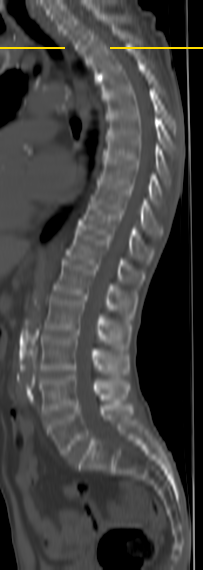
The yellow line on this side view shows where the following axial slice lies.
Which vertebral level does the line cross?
The line runs through the body of T3.
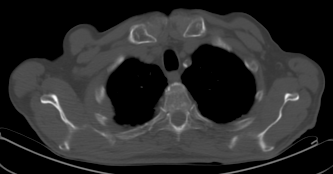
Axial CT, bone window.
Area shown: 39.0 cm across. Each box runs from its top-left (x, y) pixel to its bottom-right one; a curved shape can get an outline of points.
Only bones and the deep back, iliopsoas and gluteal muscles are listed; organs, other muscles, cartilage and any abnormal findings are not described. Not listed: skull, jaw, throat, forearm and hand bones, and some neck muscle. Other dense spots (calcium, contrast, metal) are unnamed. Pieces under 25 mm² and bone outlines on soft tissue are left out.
Part of T2: (170, 83) to (182, 86). T3 vertebra: (164, 88) to (190, 110). Part of T4 at outline (184, 109) (194, 121) (201, 123) (205, 128) (188, 128) (178, 134) (168, 129) (152, 130) (153, 126) (171, 111) (170, 120) (179, 127) (186, 119). Left 1st rib: (215, 39) to (230, 50). The left 2nd rib is at (246, 62) to (257, 72). The left 3rd rib is at (256, 91) to (262, 100). The left 4th rib is at (234, 118) to (251, 130) and (192, 107) to (209, 123). Right 1st rib at (109, 56) to (122, 71). The right 2nd rib is at (96, 87) to (104, 102). Right 3rd rib: (96, 114) to (107, 124). Right 4th rib at outline (162, 108) (164, 109) (162, 117) (154, 122) (150, 128) (146, 128) (143, 133) (132, 137) (119, 135) (149, 123) (162, 111). Left clavicle at (182, 17) to (206, 36). Right clavicle at (128, 24) to (156, 43). The left scapula is at outline (287, 92) (296, 93) (298, 98) (283, 105) (281, 116) (266, 131) (264, 140) (272, 147) (270, 150) (263, 150) (255, 137) (246, 134) (240, 135) (231, 146) (234, 136) (248, 131) (258, 133) (273, 122). The right scapula is at outline (49, 93) (57, 96) (64, 113) (75, 125) (87, 124) (106, 135) (91, 127) (80, 128) (71, 134) (69, 148) (60, 148) (68, 131) (57, 109) (49, 103) (41, 102) (42, 95). The left deep back muscles are at (182, 130) to (205, 148). Right deep back muscles at (148, 130) to (173, 146).